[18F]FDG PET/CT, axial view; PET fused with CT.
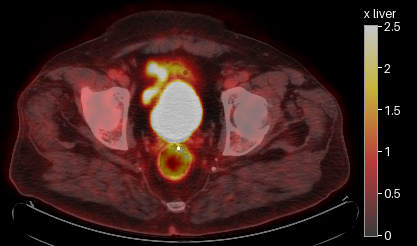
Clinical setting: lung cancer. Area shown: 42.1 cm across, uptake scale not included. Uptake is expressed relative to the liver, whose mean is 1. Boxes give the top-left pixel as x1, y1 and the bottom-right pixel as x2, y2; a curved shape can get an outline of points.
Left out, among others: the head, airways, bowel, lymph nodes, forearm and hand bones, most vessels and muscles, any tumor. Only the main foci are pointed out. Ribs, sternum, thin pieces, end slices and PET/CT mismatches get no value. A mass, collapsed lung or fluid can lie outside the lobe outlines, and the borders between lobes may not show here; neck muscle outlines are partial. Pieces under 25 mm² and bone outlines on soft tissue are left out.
Pelvis.
Anatomy and uptake:
Bladder: x1=152 y1=79 x2=201 y2=137; peak above the display maximum of 2.5 x liver
Left external iliac or femoral artery: x1=237 y1=72 x2=248 y2=81
Right external iliac or femoral artery: x1=109 y1=70 x2=117 y2=78
Left external iliac or femoral vein: x1=224 y1=77 x2=237 y2=88
Right external iliac or femoral vein: x1=118 y1=75 x2=128 y2=86
Left gluteus maximus: x1=192 y1=153 x2=319 y2=220; about 0.3 x liver
Right gluteus maximus: x1=49 y1=151 x2=153 y2=218; about 0.3 x liver
Left gluteus medius: x1=284 y1=116 x2=320 y2=153; about 0.3 x liver
Right gluteus medius: x1=27 y1=97 x2=68 y2=150; about 0.4 x liver
Left gluteus minimus: outline 291,103 296,103 298,106 295,118 274,141 270,142 270,138 286,115
Right gluteus minimus: outline 56,92 64,96 76,116 89,128 95,142 87,140 65,121 55,105; about 0.3 x liver
Left iliopsoas muscle: x1=248 y1=72 x2=289 y2=94; about 0.3 x liver
Right iliopsoas muscle: x1=65 y1=68 x2=111 y2=90; about 0.4 x liver
Left iliac bone and acetabulum: x1=222 y1=87 x2=268 y2=155; about 0.4 x liver
Right iliac bone and acetabulum: x1=81 y1=87 x2=129 y2=149; about 0.5 x liver
Coccyx or lowest sacrum: x1=166 y1=202 x2=184 y2=210
Left femur: x1=235 y1=100 x2=266 y2=132; about 0.2 x liver
Right femur: x1=107 y1=104 x2=111 y2=112
On PET there is increased uptake at x1=143 y1=88 x2=158 y2=101 and x1=151 y1=81 x2=201 y2=142, in or next to the bladder (highest among them: peak above the display maximum of 2.5 x liver).
Further areas of uptake in the abdomen or pelvis: x1=148 y1=63 x2=166 y2=81, x1=176 y1=147 x2=184 y2=152 and x1=185 y1=154 x2=189 y2=159; highest among them: peak above the display maximum of 2.5 x liver.